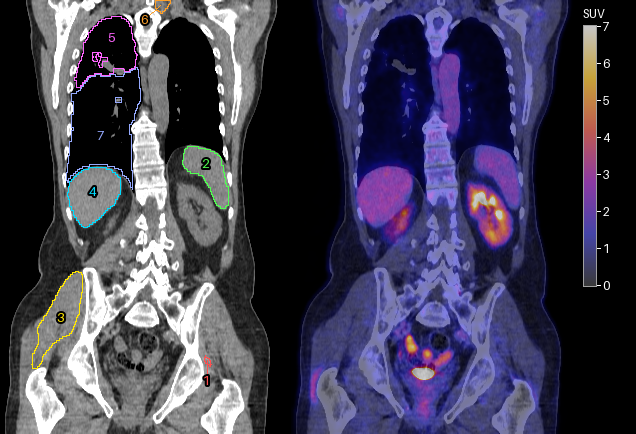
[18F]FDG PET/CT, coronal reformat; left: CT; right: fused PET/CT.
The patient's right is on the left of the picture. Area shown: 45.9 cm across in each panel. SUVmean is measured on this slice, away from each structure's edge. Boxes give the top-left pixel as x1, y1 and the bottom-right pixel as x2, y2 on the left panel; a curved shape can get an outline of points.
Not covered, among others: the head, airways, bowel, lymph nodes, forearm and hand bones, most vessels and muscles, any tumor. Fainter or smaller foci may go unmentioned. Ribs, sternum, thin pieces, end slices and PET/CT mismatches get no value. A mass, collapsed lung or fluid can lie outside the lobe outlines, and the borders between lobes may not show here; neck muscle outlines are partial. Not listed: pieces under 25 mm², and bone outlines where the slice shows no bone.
The plane lies in the back part of the trunk.
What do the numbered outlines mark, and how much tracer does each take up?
1: left gluteus minimus
2: spleen, SUVmean 2.2
3: right gluteus medius, SUVmean 0.7
4: liver, SUVmean 2.6
5: right upper lobe, SUVmean 0.5
6: left deep back muscles, SUVmean 0.8
7: right lower lobe, SUVmean 0.7
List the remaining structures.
Left kidney: x1=177 y1=183 x2=221 y2=245; SUVmean 5.0
Right kidney: x1=108 y1=220 x2=113 y2=227
Left lower lobe: x1=165 y1=60 x2=223 y2=161; SUVmean 0.6
Right middle lobe: x1=73 y1=88 x2=79 y2=92
Left upper lobe: x1=154 y1=18 x2=213 y2=64; SUVmean 0.4
Aorta: x1=147 y1=54 x2=168 y2=133; SUVmean 2.2
Right deep back muscles: x1=127 y1=0 x2=143 y2=10 and x1=126 y1=264 x2=129 y2=266; SUVmean 1.0
Left gluteus maximus: x1=245 y1=364 x2=249 y2=375
Right gluteus maximus: x1=23 y1=327 x2=37 y2=356; SUVmean 0.6
Left gluteus medius: x1=202 y1=293 x2=249 y2=379; SUVmean 0.7
Right gluteus minimus: x1=62 y1=343 x2=72 y2=361 and x1=75 y1=329 x2=78 y2=338
Left psoas: outline 169,211 181,239 181,254 179,252 180,242 175,238 173,230 169,224 171,220
Left ilium, acetabulum and ischium: outline 204,283 210,283 213,287 204,300 197,325 197,354 203,367 203,377 198,386 185,397 180,405 172,408 161,421 154,422 153,415 167,400 174,378 185,356 186,348 180,340 180,323 187,307 193,305 197,293; SUVmean 0.8
Right ilium, acetabulum and ischium: outline 85,267 90,267 95,271 98,285 103,292 104,314 101,326 92,339 92,354 101,398 111,409 109,417 105,414 104,409 94,395 87,393 77,384 76,378 68,366 69,355 80,338 85,319 86,285 83,277 83,269; SUVmean 0.9
Sacrum: x1=156 y1=293 x2=183 y2=333 and x1=125 y1=300 x2=157 y2=326 and x1=104 y1=285 x2=134 y2=324; SUVmean 1.1
Left clavicle: x1=205 y1=0 x2=221 y2=6
Right clavicle: x1=93 y1=0 x2=100 y2=3
Left femur: x1=201 y1=380 x2=243 y2=433; SUVmean 0.5
Right femur: x1=26 y1=367 x2=64 y2=433; SUVmean 0.4
Right humerus: x1=48 y1=0 x2=69 y2=13; SUVmean 0.6
Left scapula: outline 214,4 217,9 230,9 235,14 232,50 239,69 240,97 234,124 232,124 231,118 235,76 230,39 229,35 208,17 207,7; SUVmean 0.9
Right scapula: outline 83,0 92,0 93,6 90,10 83,10 80,6 68,30 57,74 57,104 56,108 54,108 52,103 52,83 54,78 54,56 57,46 55,14 64,12 70,2 80,5; SUVmean 0.8
Vertebrae (parts of 14 levels): x1=146 y1=0 x2=153 y2=4 and x1=135 y1=7 x2=160 y2=18 and x1=135 y1=18 x2=159 y2=38 and x1=136 y1=39 x2=153 y2=53 and x1=141 y1=54 x2=148 y2=57 and x1=133 y1=114 x2=154 y2=127 and x1=132 y1=128 x2=157 y2=145 and x1=133 y1=146 x2=162 y2=166 and x1=133 y1=167 x2=165 y2=187 and x1=136 y1=188 x2=165 y2=208 and x1=136 y1=214 x2=146 y2=229 and x1=159 y1=214 x2=164 y2=226 and x1=135 y1=230 x2=142 y2=243 and x1=141 y1=232 x2=172 y2=264 and x1=144 y1=235 x2=146 y2=243 and x1=121 y1=241 x2=125 y2=247 and x1=136 y1=251 x2=140 y2=261 and x1=161 y1=253 x2=168 y2=266 and outline 151,260 154,268 157,271 160,269 162,274 160,285 157,284 151,270 147,271 139,282 136,280 136,274 145,269 and x1=172 y1=262 x2=178 y2=270 and x1=130 y1=269 x2=135 y2=278 and x1=163 y1=274 x2=171 y2=291 and outline 145,279 151,279 155,285 162,286 160,291 157,294 148,280 136,291 133,291 132,283 137,283 139,285 and x1=179 y1=283 x2=182 y2=287; SUVmean 1.6
Right ribs: x1=126 y1=16 x2=132 y2=22 and x1=80 y1=30 x2=87 y2=41 and x1=73 y1=49 x2=78 y2=59 and x1=70 y1=65 x2=75 y2=75 and x1=67 y1=83 x2=72 y2=92 and x1=67 y1=104 x2=72 y2=115 and x1=67 y1=125 x2=71 y2=136 and x1=65 y1=148 x2=67 y2=159 and x1=62 y1=174 x2=65 y2=185 and x1=66 y1=209 x2=70 y2=219 and x1=78 y1=241 x2=81 y2=243
Left ribs: x1=159 y1=21 x2=166 y2=27 and x1=201 y1=25 x2=212 y2=38 and x1=213 y1=49 x2=219 y2=59 and x1=215 y1=67 x2=221 y2=75 and x1=218 y1=84 x2=222 y2=94 and x1=219 y1=104 x2=223 y2=115 and x1=219 y1=125 x2=223 y2=136 and x1=223 y1=148 x2=227 y2=159 and x1=227 y1=172 x2=231 y2=185 and x1=229 y1=207 x2=232 y2=217
On PET there is increased uptake at x1=179 y1=190 x2=215 y2=241, in or next to the left kidney (peak above SUV 7, the top of the scale). Increased uptake in or close to the right kidney lies at x1=110 y1=211 x2=115 y2=215; peak SUV 5.1 in this picture.
Further areas of uptake in the abdomen or pelvis: x1=120 y1=367 x2=143 y2=379, x1=115 y1=336 x2=125 y2=352, x1=132 y1=350 x2=139 y2=357 and x1=148 y1=355 x2=157 y2=361; highest among them: peak above SUV 7, the top of the scale.